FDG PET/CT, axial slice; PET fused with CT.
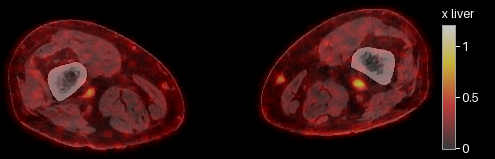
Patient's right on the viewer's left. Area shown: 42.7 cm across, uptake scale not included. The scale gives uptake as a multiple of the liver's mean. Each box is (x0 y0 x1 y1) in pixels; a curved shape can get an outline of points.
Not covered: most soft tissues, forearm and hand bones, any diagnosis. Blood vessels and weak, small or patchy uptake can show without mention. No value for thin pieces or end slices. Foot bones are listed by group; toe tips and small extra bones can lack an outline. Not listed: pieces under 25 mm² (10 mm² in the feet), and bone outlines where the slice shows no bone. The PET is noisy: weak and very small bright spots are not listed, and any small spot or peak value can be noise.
The slice passes through the thighs.
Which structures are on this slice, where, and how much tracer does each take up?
| Structure | Location | Uptake |
|---|---|---|
| left femur | (352 46 395 83) | about 0.1 x liver |
| right femur | (48 61 87 100) | about 0.1 x liver |